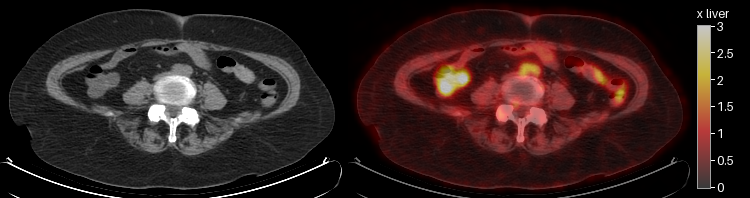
18F-FDG PET/CT, axial slice; left: CT; right: fused PET/CT.
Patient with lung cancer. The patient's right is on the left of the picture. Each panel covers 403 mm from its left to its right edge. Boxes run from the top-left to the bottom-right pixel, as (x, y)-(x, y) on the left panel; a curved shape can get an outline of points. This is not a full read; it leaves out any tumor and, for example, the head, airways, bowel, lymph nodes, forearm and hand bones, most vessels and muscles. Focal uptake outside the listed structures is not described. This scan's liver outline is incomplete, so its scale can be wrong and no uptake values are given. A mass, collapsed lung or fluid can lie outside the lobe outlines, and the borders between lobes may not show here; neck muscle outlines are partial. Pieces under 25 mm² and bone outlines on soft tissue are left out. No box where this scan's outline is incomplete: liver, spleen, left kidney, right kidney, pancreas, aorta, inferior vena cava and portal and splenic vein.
Abdominal level.
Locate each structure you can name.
[{"structure": "left common iliac artery", "location": "(183, 66)-(192, 75)"}, {"structure": "right common iliac artery", "location": "(172, 64)-(182, 73)"}, {"structure": "right common iliac vein", "location": "(157, 75)-(162, 78)"}, {"structure": "left deep back muscles", "location": "(179, 124)-(229, 154)"}, {"structure": "right deep back muscles", "location": "(118, 118)-(166, 151)"}, {"structure": "left psoas", "location": "(201, 83)-(224, 108)"}, {"structure": "right psoas", "location": "(124, 81)-(151, 104)"}, {"structure": "vertebrae (parts of two levels)", "location": "(167, 76)-(194, 96) and (148, 105)-(163, 119) and (183, 108)-(198, 122) and outline (161, 110) (167, 119) (177, 120) (185, 113) (189, 114) (192, 122) (189, 124) (184, 121) (179, 122) (174, 129) (175, 139) (170, 141) (169, 124) (163, 119) (153, 120) (155, 114)"}]